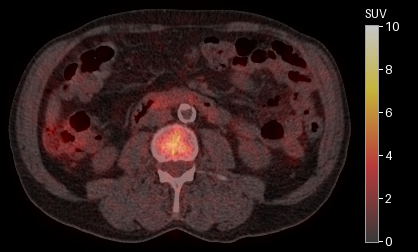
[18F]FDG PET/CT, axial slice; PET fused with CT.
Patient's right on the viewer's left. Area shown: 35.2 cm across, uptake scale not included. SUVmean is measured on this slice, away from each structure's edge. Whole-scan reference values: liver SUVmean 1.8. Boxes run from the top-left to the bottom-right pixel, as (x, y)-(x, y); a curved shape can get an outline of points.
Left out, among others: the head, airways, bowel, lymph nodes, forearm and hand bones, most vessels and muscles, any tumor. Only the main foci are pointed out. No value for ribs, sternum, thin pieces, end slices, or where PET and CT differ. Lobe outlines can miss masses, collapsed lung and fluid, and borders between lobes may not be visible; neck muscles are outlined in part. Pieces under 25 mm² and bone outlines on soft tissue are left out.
Abdominal level.
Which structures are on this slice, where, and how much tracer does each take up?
Outlined structures:
Left kidney: (239, 142)-(270, 169)
Right kidney: (93, 148)-(117, 170)
Liver: (45, 94)-(60, 125)
Aorta: (178, 103)-(195, 119); mean SUV 1.1, below the liver
IVC: (148, 110)-(170, 124)
Left paraspinal muscles: (184, 180)-(249, 227); mean SUV 0.6
Right paraspinal muscles: (102, 183)-(172, 227); mean SUV 0.7
Left psoas muscle: (202, 130)-(233, 169); mean SUV 0.8
Right psoas muscle: (118, 133)-(149, 170); mean SUV 0.9
Vertebra: (151, 125)-(198, 161) and outline (192, 168) (193, 178) (185, 181) (179, 188) (178, 210) (175, 212) (172, 210) (174, 188) (167, 181) (160, 181) (159, 171) (167, 173) (172, 178) (179, 178)
A focus of increased uptake lies in the spine, at (161, 129)-(188, 156); SUV up to 5.4 here.